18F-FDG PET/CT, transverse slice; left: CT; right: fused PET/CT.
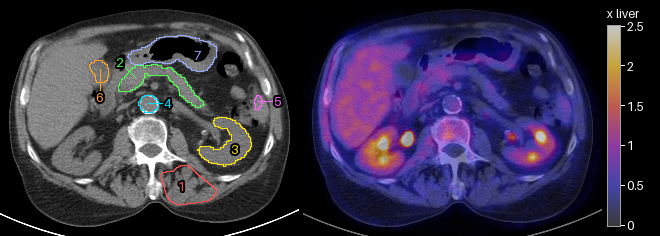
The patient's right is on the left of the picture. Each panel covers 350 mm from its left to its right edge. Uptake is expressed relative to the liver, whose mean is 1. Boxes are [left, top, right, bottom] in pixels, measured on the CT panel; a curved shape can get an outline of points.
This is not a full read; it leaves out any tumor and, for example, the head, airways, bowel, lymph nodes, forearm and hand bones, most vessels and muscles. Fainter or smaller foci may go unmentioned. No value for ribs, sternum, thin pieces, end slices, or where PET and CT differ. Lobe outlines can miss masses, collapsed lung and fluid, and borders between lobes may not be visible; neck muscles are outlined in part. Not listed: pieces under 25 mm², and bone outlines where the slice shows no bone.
The slice passes through the abdomen.
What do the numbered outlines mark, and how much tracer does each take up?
1: left paraspinal muscles, about 0.3 x liver
2: pancreas, about 0.7 x liver
3: left kidney
4: aorta, about 0.7 x liver
5: spleen
6: gallbladder, about 0.3 x liver
7: stomach with its contents, about 0.5 x liver
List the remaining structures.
Right kidney: [51, 127, 100, 175]; about 1.4 x liver
Liver: [27, 41, 105, 148]; mean uptake on this slice 1.1 times the whole liver's mean
IVC: [118, 103, 127, 109]
Right paraspinal muscles: [87, 169, 146, 205]; about 0.4 x liver
Left psoas muscle: [171, 128, 186, 153]; about 0.4 x liver
Right psoas muscle: [114, 129, 129, 155]; about 0.7 x liver
Vertebra: [129, 118, 183, 179]; about 1.0 x liver
Right ribs: [28, 146, 37, 161] and [76, 179, 91, 183]
Left ribs: [265, 136, 273, 154] and [218, 175, 238, 181]
Increased uptake in or close to the left kidney lies at [227, 155, 232, 159] and [233, 131, 242, 142]; brightest of these: peak above the display maximum of 2.5 x liver. Increased uptake in or close to the right kidney lies at [73, 137, 85, 151], [77, 155, 85, 163] and [98, 132, 110, 146]; brightest of these: peak above the display maximum of 2.5 x liver.